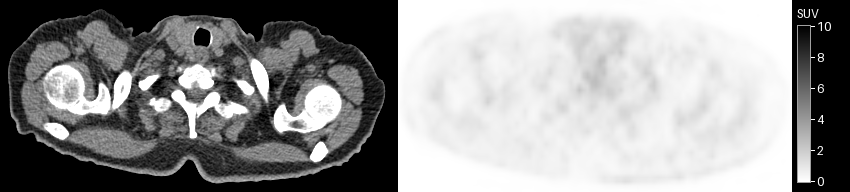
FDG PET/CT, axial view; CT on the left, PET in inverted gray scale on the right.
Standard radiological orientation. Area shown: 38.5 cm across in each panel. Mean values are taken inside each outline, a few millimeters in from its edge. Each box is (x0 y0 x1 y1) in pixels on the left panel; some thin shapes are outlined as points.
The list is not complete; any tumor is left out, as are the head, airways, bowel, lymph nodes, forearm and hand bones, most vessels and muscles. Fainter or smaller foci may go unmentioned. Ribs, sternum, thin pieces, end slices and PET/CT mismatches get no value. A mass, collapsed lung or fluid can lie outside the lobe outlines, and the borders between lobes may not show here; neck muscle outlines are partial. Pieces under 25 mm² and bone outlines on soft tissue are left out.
The slice passes through the thoracic inlet.
[{"structure": "left thyroid lobe", "location": "(210 27 224 49)"}, {"structure": "right thyroid lobe", "location": "(178 25 196 55)", "uptake": "SUVmean 1.7"}, {"structure": "left deep back muscles", "location": "(199 112 223 138)", "uptake": "SUVmean 0.8"}, {"structure": "right deep back muscles", "location": "(159 107 186 132)", "uptake": "SUVmean 0.8"}, {"structure": "left clavicle", "location": "(251 59 268 97)", "uptake": "SUVmean 0.8"}, {"structure": "right clavicle", "location": "(111 71 130 110)", "uptake": "SUVmean 0.7"}, {"structure": "left humerus", "location": "(303 84 341 124)", "uptake": "SUVmean 0.6"}, {"structure": "right humerus", "location": "(44 65 84 112)", "uptake": "SUVmean 0.5"}, {"structure": "left scapula", "location": "(274 105 324 132) and (311 142 327 161)", "uptake": "SUVmean 1.0"}, {"structure": "right scapula", "location": "(68 84 110 114) and (45 123 67 139)", "uptake": "SUVmean 0.8"}, {"structure": "vertebrae (parts of two levels)", "location": "(179 66 212 88) and outline 173,92 183,95 185,101 196,106 201,106 205,98 214,98 216,93 220,96 214,105 208,106 194,119 195,137 190,137 190,119 184,107 171,97 and (207 93 215 97) and (156 98 170 111) and (215 101 230 117)", "uptake": "SUVmean 2.1"}, {"structure": "right ribs", "location": "(139 76 157 89) and (149 99 159 105)"}, {"structure": "left ribs", "location": "(237 81 252 94) and (227 102 246 113)"}]